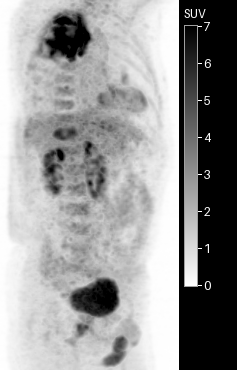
FDG PET of the trunk, maximum intensity projection, right anterior oblique view, rotated 60°, shoulders to thighs, in inverted gray scale.
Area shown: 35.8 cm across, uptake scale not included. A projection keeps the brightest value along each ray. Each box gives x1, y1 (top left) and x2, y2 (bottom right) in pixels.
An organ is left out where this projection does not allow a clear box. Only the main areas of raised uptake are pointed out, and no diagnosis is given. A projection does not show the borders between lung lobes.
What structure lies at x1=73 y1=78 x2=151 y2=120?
Heart, peak SUV 4.8 in this picture.
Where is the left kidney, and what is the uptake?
At x1=79 y1=132 x2=113 y2=207; peak above SUV 7, the top of the scale.
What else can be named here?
Right kidney: x1=38 y1=140 x2=71 y2=201; peak above SUV 7, the top of the scale
Urinary bladder: x1=67 y1=278 x2=121 y2=319; peak above SUV 7, the top of the scale
An area of increased uptake lies in the chest, right of the midline, covering x1=36 y1=9 x2=94 y2=66; peak above SUV 7, the top of the scale. A focus of increased uptake lies in the region below the hip bones, left of the midline, at x1=104 y1=351 x2=124 y2=366; peak SUV 5.4 in this picture.
Further increased uptake at x1=53 y1=125 x2=78 y2=141, x1=113 y1=336 x2=126 y2=352 and x1=76 y1=323 x2=89 y2=336 (highest among them: peak SUV 6.1 in this picture) lies outside the named organs, though on this projection it may overlap them.